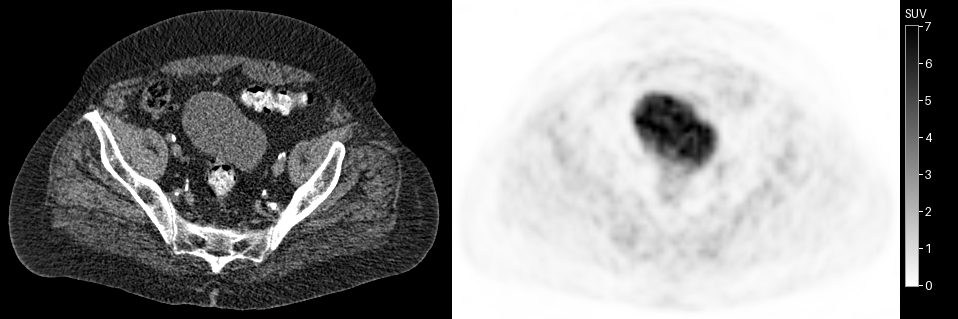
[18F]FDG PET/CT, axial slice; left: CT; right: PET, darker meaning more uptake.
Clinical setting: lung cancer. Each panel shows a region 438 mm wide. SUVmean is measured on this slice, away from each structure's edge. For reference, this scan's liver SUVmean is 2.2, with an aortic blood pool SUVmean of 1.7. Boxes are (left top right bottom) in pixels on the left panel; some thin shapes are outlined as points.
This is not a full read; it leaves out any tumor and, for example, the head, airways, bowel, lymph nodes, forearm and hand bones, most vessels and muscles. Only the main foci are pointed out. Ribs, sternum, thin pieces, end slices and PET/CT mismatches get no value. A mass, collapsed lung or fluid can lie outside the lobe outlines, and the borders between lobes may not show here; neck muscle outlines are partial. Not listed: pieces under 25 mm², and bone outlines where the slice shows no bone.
The slice passes through the pelvis.
Urinary bladder (184 103 262 167): peak above SUV 7, the top of the scale. Left iliac artery at (279 151 286 159). Right iliac artery at (165 133 175 141). The left iliac vein is at (273 159 284 175). The right iliac vein is at (171 144 181 156). The left deep back muscles are at (233 262 247 275). The right deep back muscles are at (187 256 207 267). Left gluteus maximus (263 225 387 276): SUVmean 0.5. Right gluteus maximus, (53 210 173 270), SUVmean 0.5. The left gluteus medius is at (311 154 393 227), SUVmean 0.6. Right gluteus medius, outline 65,142 75,145 73,159 76,167 88,179 116,199 138,208 144,216 131,220 107,210 59,203 54,198 51,182 57,150, SUVmean 0.7. The left gluteus minimus is at outline 353,150 369,151 372,159 359,173 356,183 338,201 332,206 322,207 322,202 344,176 345,162, SUVmean 0.7. The right gluteus minimus is at outline 85,128 95,137 102,164 124,187 127,195 114,192 83,166 77,150 77,133, SUVmean 0.7. The left iliopsoas is at (288 125 349 181), SUVmean 0.5. Right iliopsoas, (106 116 166 176), SUVmean 0.6. Left ilium outline 334,142 344,147 335,186 312,212 284,234 275,249 271,249 271,234 280,214 287,209 297,188 324,161: SUVmean 1.2. Right ilium outline 94,110 109,127 127,163 153,180 169,202 172,233 167,240 133,194 103,164 99,136 90,120 83,116: SUVmean 1.1. The sacrum is at (171 207 272 272), SUVmean 1.3.